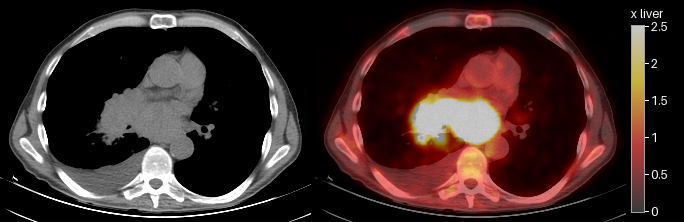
FDG PET/CT, transverse slice; left: CT; right: fused PET/CT.
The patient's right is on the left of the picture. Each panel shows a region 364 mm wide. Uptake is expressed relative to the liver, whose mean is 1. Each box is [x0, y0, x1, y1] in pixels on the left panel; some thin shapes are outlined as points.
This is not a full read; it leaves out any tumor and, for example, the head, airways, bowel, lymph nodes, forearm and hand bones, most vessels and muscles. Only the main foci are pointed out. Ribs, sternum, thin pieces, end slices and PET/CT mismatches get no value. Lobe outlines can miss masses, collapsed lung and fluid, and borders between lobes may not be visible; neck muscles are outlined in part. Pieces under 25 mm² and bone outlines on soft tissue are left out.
Chest.
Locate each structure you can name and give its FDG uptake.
Outlined structures:
- Lower lobe of the left lung: [174, 117, 268, 195]; about 0.2 x liver
- Lower lobe of the right lung: [44, 102, 148, 168]; about 0.3 x liver
- Middle lobe of the right lung: [82, 72, 140, 114]
- Upper lobe of the left lung: [169, 27, 271, 125]; about 0.2 x liver
- Upper lobe of the right lung: [48, 27, 181, 114]; about 0.2 x liver
- Left atrium: [141, 103, 181, 135]; above the display maximum of 2.5 x liver
- Aorta: [149, 57, 179, 87] and [169, 135, 194, 160]; about 0.8 x liver
- Pulmonary artery: [181, 56, 205, 88]; about 0.7 x liver
- Left paraspinal muscles: [159, 196, 184, 209]
- Right paraspinal muscles: [126, 195, 151, 207]
- Left scapula: [267, 145, 288, 166]
- Right scapula: [20, 138, 42, 162]
- Sternum: [149, 14, 176, 28]
- Vertebrae (parts of two levels): [125, 148, 183, 200] and [151, 194, 157, 206]; about 1.4 x liver
- Right ribs: [47, 57, 58, 75] and [38, 93, 45, 111] and [38, 126, 47, 150] and outline 58,172 64,173 81,189 99,197 83,196 76,193 63,181 and [130, 174, 142, 184]
- Left ribs: [263, 68, 273, 87] and [270, 99, 277, 116] and [261, 133, 270, 158] and outline 172,175 181,186 206,198 223,196 247,179 251,180 236,197 224,202 207,203 187,198 170,183
An area of increased uptake lies in the chest, right of the midline, next to the lower lobe of the right lung and the middle lobe of the right lung, covering [94, 93, 154, 147]; peak above the display maximum of 2.5 x liver. A focus of increased uptake lies in the chest, left of the midline, next to the aorta, at [181, 123, 185, 131]; up to 2.0 x liver. Focal uptake in the chest, near the midline, next to the spine and the aorta, at [154, 143, 167, 146]: up to 2.0 x liver.